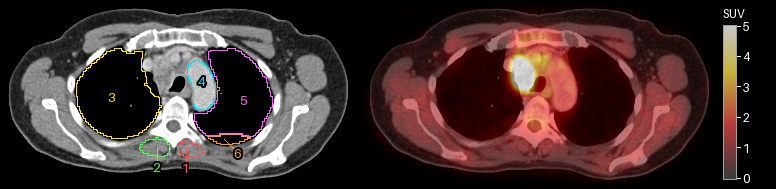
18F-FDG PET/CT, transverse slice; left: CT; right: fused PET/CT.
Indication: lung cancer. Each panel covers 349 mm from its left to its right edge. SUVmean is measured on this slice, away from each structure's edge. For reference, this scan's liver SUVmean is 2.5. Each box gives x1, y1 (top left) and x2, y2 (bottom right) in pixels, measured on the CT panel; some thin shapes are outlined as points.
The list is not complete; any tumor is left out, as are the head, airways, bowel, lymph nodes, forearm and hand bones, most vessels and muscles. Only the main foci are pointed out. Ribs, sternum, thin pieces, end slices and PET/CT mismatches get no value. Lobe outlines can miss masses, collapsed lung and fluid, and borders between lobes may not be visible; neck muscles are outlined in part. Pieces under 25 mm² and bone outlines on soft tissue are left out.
Chest.
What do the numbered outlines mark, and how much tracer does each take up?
1: left deep back muscles, SUVmean 1.1
2: right deep back muscles, SUVmean 1.0
3: right upper lobe, SUVmean 0.5, well below the liver
4: aorta, SUVmean 1.9, below the liver
5: left upper lobe, SUVmean 0.5, well below the liver
6: left lower lobe
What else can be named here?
Left scapula: outline 297,105 306,105 307,111 294,120 292,132 282,146 284,160 276,164 261,162 250,170 248,167 252,160 270,153 288,134 292,110
Right scapula: outline 45,99 52,99 56,103 58,118 67,131 86,149 99,151 104,157 82,156 80,146 60,126 55,112 43,105 42,101
Sternum: x1=153 y1=29 x2=204 y2=46
Vertebrae (parts of two levels): x1=171 y1=97 x2=186 y2=106 and outline 170,102 176,107 186,107 187,127 201,143 183,136 173,146 164,136 148,135 162,122 163,110
Right ribs: x1=127 y1=36 x2=138 y2=52 and x1=86 y1=50 x2=104 y2=66 and x1=68 y1=77 x2=75 y2=92 and x1=70 y1=103 x2=82 y2=127
Left ribs: x1=216 y1=36 x2=227 y2=46 and x1=257 y1=60 x2=270 y2=78 and x1=273 y1=94 x2=278 y2=113 and x1=189 y1=115 x2=194 y2=127 and x1=251 y1=123 x2=270 y2=146
A focus of increased uptake lies in the chest, near the midline, next to the right upper lobe, at x1=149 y1=55 x2=175 y2=92; peak above SUV 5, the top of the scale. There is a focus of increased uptake in the chest, near the midline (peak SUV 3.5 in this picture), at x1=176 y1=58 x2=182 y2=63.